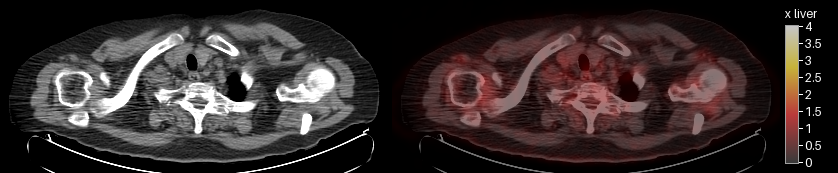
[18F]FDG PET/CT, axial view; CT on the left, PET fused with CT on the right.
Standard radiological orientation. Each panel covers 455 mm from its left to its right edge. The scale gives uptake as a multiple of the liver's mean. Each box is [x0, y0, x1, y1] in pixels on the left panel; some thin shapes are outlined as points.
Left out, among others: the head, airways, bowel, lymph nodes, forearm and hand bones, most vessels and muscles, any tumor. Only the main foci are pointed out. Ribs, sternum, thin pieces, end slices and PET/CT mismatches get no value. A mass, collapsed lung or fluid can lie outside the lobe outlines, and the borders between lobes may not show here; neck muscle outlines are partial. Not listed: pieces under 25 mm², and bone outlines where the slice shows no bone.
Level of the thoracic inlet.
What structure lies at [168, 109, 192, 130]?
Right deep back muscles, mean uptake 0.4 times the liver's.
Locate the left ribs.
At [241, 73, 251, 88] and [216, 93, 253, 111].
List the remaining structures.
Left upper lobe: [228, 75, 244, 100]
Right scapula: [69, 107, 88, 124]
Right humerus: [56, 70, 91, 108]; mean uptake 0.4 times the liver's
Left deep back muscles: [204, 115, 228, 132]; mean uptake 0.4 times the liver's
Vertebrae (parts of two levels): outline 192,83 204,83 211,88 209,99 196,95 187,100 198,110 210,110 203,115 198,133 194,130 195,119 188,110 178,103 167,104 168,101 180,101 and [206, 98, 227, 115]; mean uptake 0.7 times the liver's
Left scapula: [277, 83, 317, 102] and [301, 113, 312, 133]; mean uptake 0.5 times the liver's
Right clavicle: outline 172,36 176,37 175,41 140,71 130,96 122,105 100,115 90,110 93,100 116,96 127,83 142,56; mean uptake 0.3 times the liver's
Right rib: [156, 90, 175, 102]
Left thyroid lobe: [193, 47, 209, 66]
Left clavicle: [212, 37, 239, 56]
Right thyroid lobe: [175, 45, 192, 63]
Left humerus: [303, 66, 335, 99]; mean uptake 0.3 times the liver's